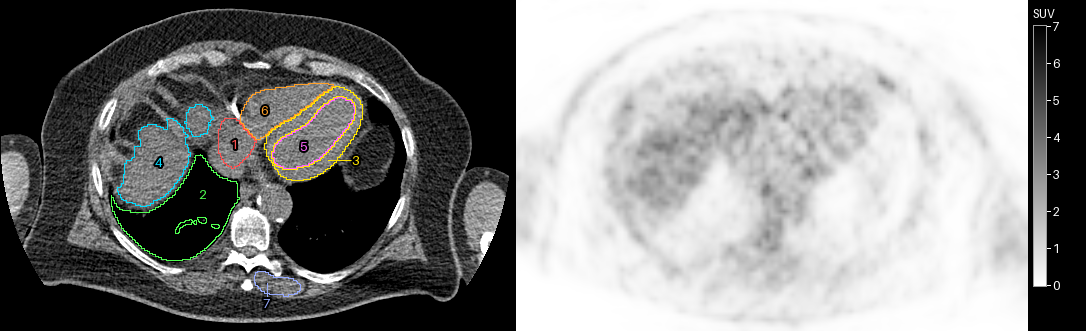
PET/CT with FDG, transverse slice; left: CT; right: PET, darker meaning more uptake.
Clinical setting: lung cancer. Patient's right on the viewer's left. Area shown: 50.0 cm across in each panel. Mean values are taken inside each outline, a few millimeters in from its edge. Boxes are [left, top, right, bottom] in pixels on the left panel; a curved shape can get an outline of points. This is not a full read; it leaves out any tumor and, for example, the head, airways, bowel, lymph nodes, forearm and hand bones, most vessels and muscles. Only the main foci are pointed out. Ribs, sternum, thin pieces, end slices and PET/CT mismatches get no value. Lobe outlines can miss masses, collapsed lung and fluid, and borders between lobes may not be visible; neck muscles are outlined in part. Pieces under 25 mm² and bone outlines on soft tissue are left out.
Level of the lung bases and upper abdomen.
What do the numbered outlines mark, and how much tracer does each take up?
1: right atrium, SUVmean 1.9
2: right lower lobe, SUVmean 0.6
3: myocardium, SUVmean 1.7
4: liver, SUVmean 2.5
5: left ventricle, SUVmean 1.7
6: right ventricle, SUVmean 1.8
7: left deep back muscles, SUVmean 1.0
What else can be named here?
Left lower lobe: [278, 123, 405, 271]; SUVmean 0.4
Left upper lobe: [371, 98, 394, 122]
Aorta: [257, 184, 293, 222]; SUVmean 2.0
Inferior vena cava: [208, 144, 243, 177]
Right deep back muscles: [184, 266, 242, 291]; SUVmean 1.0
Left humerus: [480, 232, 492, 249]
Vertebrae (parts of two levels): [232, 209, 268, 250] and [220, 254, 280, 276] and [243, 280, 251, 290]; SUVmean 2.2
Right ribs: [149, 63, 157, 73] and [100, 100, 114, 128] and [94, 167, 102, 196] and outline 115,229 151,260 161,266 183,270 167,273 144,262 127,250 115,234
Left ribs: [361, 78, 388, 102] and [403, 129, 413, 159] and [388, 198, 404, 228] and [295, 269, 348, 282]